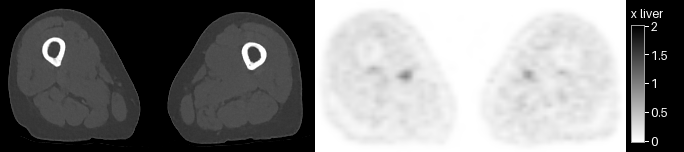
[18F]FDG PET/CT, axial view (bone window); left: CT; right: PET, darker meaning more uptake.
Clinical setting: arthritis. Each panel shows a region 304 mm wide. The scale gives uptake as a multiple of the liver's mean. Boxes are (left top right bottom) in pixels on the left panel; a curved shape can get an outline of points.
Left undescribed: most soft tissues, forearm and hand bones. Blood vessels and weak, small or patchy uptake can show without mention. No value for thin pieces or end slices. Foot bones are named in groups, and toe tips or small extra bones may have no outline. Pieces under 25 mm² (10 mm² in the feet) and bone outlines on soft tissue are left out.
Thighs.
[{"structure": "left femur", "location": "(242 40 267 69)", "uptake": "mean uptake 0.1 times the liver's"}, {"structure": "right femur", "location": "(42 35 66 66)", "uptake": "mean uptake 0.2 times the liver's"}]